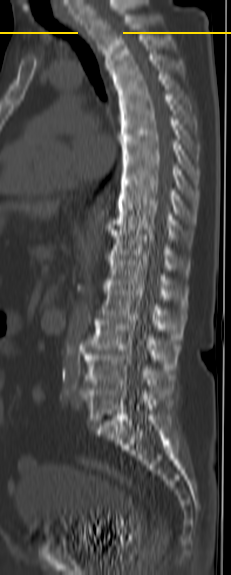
Sagittal CT along the spine; the yellow line, broken over the vertebra, marks the level of the next picture.
Level: T2.
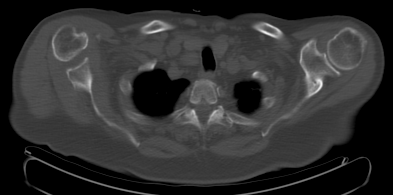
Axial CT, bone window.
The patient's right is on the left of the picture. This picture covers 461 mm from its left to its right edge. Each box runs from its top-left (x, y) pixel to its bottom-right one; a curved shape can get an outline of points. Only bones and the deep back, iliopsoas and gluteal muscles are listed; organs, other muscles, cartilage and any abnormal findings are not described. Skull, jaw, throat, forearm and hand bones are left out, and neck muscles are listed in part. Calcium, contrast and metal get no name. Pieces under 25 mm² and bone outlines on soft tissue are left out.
The part of T1 is at (196, 80) to (212, 85). T2 vertebra at (190, 83) to (216, 103). The part of T3 is at (208, 110) to (231, 127) and (177, 110) to (199, 125). Left 1st rib at (252, 70) to (266, 81). The left 2nd rib is at (262, 97) to (274, 108). The left 3rd rib is at (225, 110) to (258, 126). The right 1st rib is at (139, 60) to (155, 71). Right 2nd rib: (120, 81) to (130, 94). Right 3rd rib at (127, 111) to (144, 123) and (176, 106) to (187, 115). Left clavicle at (255, 23) to (282, 39). Right clavicle: (141, 21) to (170, 33). The left humerus is at (326, 28) to (364, 70). The right humerus is at (52, 26) to (87, 61). Left scapula: outline (312, 39) (315, 40) (316, 48) (326, 54) (340, 73) (327, 74) (319, 91) (304, 101) (291, 117) (278, 120) (264, 135) (271, 123) (292, 110) (306, 94) (305, 71) (300, 62) (300, 53) (302, 47). Right scapula at outline (85, 57) (93, 76) (93, 98) (100, 113) (130, 131) (138, 144) (121, 129) (113, 127) (99, 116) (90, 94) (82, 88) (76, 88) (68, 77) (67, 69). Left deep back muscles: (207, 124) to (231, 143). The right deep back muscles are at (171, 124) to (198, 146).